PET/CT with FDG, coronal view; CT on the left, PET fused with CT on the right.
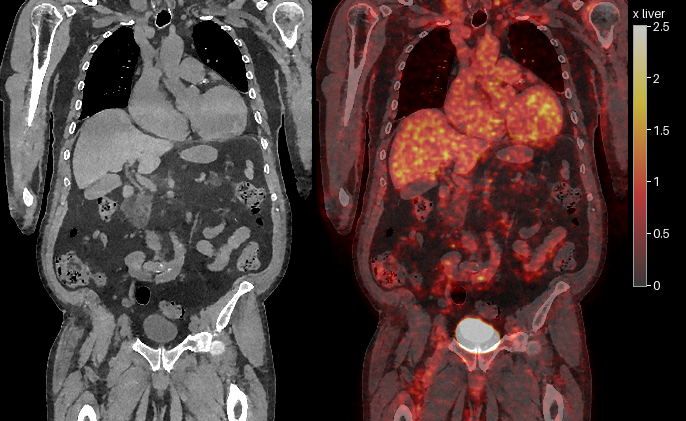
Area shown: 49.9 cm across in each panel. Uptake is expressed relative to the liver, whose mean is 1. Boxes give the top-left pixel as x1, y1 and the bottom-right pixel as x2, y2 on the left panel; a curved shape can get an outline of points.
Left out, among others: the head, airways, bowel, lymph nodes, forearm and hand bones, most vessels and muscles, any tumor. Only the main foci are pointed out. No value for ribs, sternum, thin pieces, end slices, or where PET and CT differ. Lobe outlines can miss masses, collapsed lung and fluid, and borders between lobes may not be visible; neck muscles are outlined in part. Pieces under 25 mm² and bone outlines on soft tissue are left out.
The plane lies in the middle of the trunk.
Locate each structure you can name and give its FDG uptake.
Urinary bladder, x1=144 y1=314 x2=176 y2=341, peak above 2.5 times the liver's mean, the top of the scale. Gallbladder x1=85 y1=174 x2=120 y2=194: mean uptake 0.5 times the liver's. Liver x1=72 y1=107 x2=173 y2=186: mean uptake on this slice 1.0 times the whole liver's mean. The right middle lobe is at x1=79 y1=77 x2=131 y2=116, mean uptake 0.2 times the liver's. The left upper lobe is at x1=193 y1=19 x2=247 y2=90, mean uptake 0.2 times the liver's. Right upper lobe, x1=85 y1=26 x2=139 y2=81, mean uptake 0.2 times the liver's. Pancreas x1=133 y1=187 x2=153 y2=225 and x1=204 y1=172 x2=229 y2=186: mean uptake 0.4 times the liver's. The spleen is at x1=245 y1=160 x2=252 y2=178. Stomach x1=180 y1=144 x2=217 y2=163: mean uptake 0.6 times the liver's. Myocardium outline 218,84 229,85 239,92 246,107 246,121 240,133 225,139 208,140 193,133 188,123 188,117 206,134 215,134 216,132 234,129 239,119 235,99 229,91 218,90 212,94 202,94 202,91 207,87: mean uptake 0.9 times the liver's. The right atrium is at x1=129 y1=81 x2=182 y2=134, mean uptake 1.0 times the liver's. Left ventricle, x1=185 y1=91 x2=238 y2=133, mean uptake 1.1 times the liver's. Aorta, x1=160 y1=34 x2=183 y2=96 and x1=171 y1=234 x2=183 y2=258, mean uptake 1.0 times the liver's. Left iliac artery, x1=155 y1=266 x2=178 y2=283 and x1=190 y1=315 x2=198 y2=320, mean uptake 1.1 times the liver's. Right iliac artery, x1=143 y1=261 x2=171 y2=271, mean uptake 0.3 times the liver's. Right iliac or femoral artery: x1=118 y1=314 x2=128 y2=324. Left external iliac or femoral vein: x1=188 y1=320 x2=196 y2=331. Right external iliac or femoral vein: x1=121 y1=322 x2=130 y2=335. The portal and splenic vein is at x1=135 y1=172 x2=156 y2=190 and x1=194 y1=175 x2=204 y2=180 and x1=128 y1=157 x2=134 y2=164, mean uptake 0.6 times the liver's. The pulmonary artery is at x1=177 y1=57 x2=203 y2=79, mean uptake 1.0 times the liver's. The left gluteus medius is at x1=243 y1=299 x2=260 y2=343, mean uptake 0.2 times the liver's. Left gluteus minimus x1=232 y1=299 x2=246 y2=346: mean uptake 0.3 times the liver's. Left iliopsoas, outline 232,287 236,287 235,294 218,312 213,325 210,328 200,328 200,311 217,301 and x1=222 y1=351 x2=236 y2=378, mean uptake 0.1 times the liver's. Right iliopsoas x1=90 y1=306 x2=118 y2=365: mean uptake 0.2 times the liver's. Left acetabulum and pubic bone, outline 202,331 207,331 211,334 209,350 183,350 173,362 170,373 168,373 163,366 162,350 171,350 181,344 186,336, mean uptake 0.5 times the liver's. Left ilium, outline 243,281 248,281 252,288 236,299 227,324 220,331 214,333 216,320 221,310 235,296, mean uptake 0.2 times the liver's. Right pubic bone, x1=132 y1=339 x2=159 y2=371, mean uptake 0.5 times the liver's. Right clavicle: x1=83 y1=0 x2=96 y2=4. Left femur, x1=227 y1=382 x2=247 y2=420 and x1=210 y1=340 x2=223 y2=354, mean uptake 0.2 times the liver's. Right femur x1=77 y1=405 x2=96 y2=420: mean uptake 0.3 times the liver's. Left humerus x1=272 y1=0 x2=303 y2=48: mean uptake 0.2 times the liver's. Right humerus, x1=27 y1=1 x2=61 y2=128 and x1=23 y1=186 x2=31 y2=205, mean uptake 0.3 times the liver's. Left scapula: x1=257 y1=0 x2=265 y2=8. The right scapula is at x1=63 y1=4 x2=74 y2=14. Right ribs: x1=127 y1=20 x2=133 y2=23 and x1=103 y1=31 x2=109 y2=36 and x1=89 y1=45 x2=96 y2=51 and x1=82 y1=61 x2=88 y2=69 and x1=77 y1=81 x2=83 y2=89 and x1=76 y1=100 x2=81 y2=109 and x1=69 y1=122 x2=74 y2=133 and x1=63 y1=150 x2=68 y2=159 and x1=63 y1=179 x2=68 y2=185. Left ribs at x1=200 y1=16 x2=212 y2=19 and x1=221 y1=25 x2=229 y2=29 and x1=235 y1=39 x2=241 y2=45 and x1=242 y1=55 x2=248 y2=61 and x1=246 y1=71 x2=251 y2=78 and x1=249 y1=87 x2=254 y2=98 and x1=255 y1=111 x2=260 y2=123 and x1=261 y1=137 x2=266 y2=148 and x1=264 y1=164 x2=268 y2=173 and x1=271 y1=194 x2=276 y2=200.
Increased uptake in or close to the urinary bladder lies at x1=140 y1=319 x2=182 y2=351; peak above 2.5 times the liver's mean, the top of the scale. The bladder's uptake reaches beyond its CT outline.